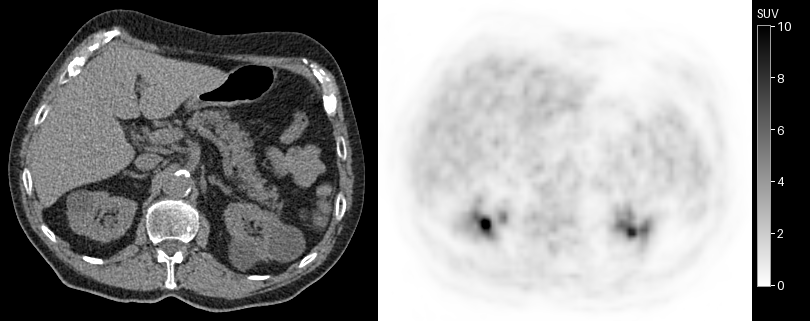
PET/CT with FDG, transverse slice; CT on the left, PET in inverted gray scale on the right.
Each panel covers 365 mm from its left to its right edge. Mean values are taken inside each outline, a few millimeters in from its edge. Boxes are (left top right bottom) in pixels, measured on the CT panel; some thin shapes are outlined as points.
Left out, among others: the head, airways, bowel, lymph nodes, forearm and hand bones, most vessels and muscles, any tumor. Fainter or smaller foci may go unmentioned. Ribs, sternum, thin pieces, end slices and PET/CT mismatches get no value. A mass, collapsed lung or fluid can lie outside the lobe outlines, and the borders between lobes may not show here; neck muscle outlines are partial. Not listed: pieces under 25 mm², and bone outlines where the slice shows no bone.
Abdomen.
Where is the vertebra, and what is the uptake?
At (145 200 198 242) and (158 251 181 288); SUVmean 2.1.
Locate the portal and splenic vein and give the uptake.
Outline 201,126 223,141 233,163 232,173 225,173 222,164 224,158 218,146 199,134 198,129 and (150 128 183 144); SUVmean 1.3.
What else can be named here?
Right adrenal gland: (127 172 146 177)
Right psoas: (136 225 144 244)
Inferior vena cava: (134 154 161 170); SUVmean 1.7
Spleen: (315 214 326 225) and (322 203 327 211)
Left deep back muscles: (178 260 247 296); SUVmean 0.8
Pancreas: outline 207,109 224,112 231,123 237,123 246,132 252,141 253,164 264,178 264,185 277,189 280,207 273,208 259,202 239,187 236,166 213,125 188,127 187,120 194,112; SUVmean 1.2
Left adrenal gland: (208 175 230 193)
Aorta: (162 171 193 197); SUVmean 1.7
Liver: (31 43 227 207); SUVmean 1.9
Right kidney: (67 191 137 240); SUVmean 2.7
Left psoas: (199 228 206 244)
Left kidney: (224 203 292 259); SUVmean 2.3
Right ribs: (61 57 84 79) and (36 105 49 124) and (24 169 30 193) and (42 225 53 240) and (82 257 101 262)
Left ribs: (324 97 335 111) and (338 137 346 157) and (336 194 344 217) and (299 252 317 267) and (250 275 269 279)
Stomach: (185 64 275 110); SUVmean 0.4
Right deep back muscles: (91 260 164 287); SUVmean 1.1
Increased uptake in or close to the left kidney lies at (237 211 271 238); peak SUV 8.7 in this picture. On PET there is increased uptake at (92 210 115 237) and (121 213 128 222), in or next to the right kidney (highest among them: peak above SUV 10, the top of the scale).